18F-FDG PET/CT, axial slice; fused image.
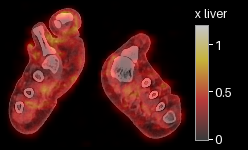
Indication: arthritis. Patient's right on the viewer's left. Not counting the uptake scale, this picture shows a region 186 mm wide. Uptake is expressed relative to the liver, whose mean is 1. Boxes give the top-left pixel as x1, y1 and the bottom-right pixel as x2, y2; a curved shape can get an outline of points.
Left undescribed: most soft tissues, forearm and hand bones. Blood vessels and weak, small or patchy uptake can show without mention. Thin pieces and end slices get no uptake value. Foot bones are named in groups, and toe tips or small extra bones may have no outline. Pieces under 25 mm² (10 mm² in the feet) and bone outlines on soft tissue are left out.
Ankle or foot level.
On this slice:
Left metatarsal bones: x1=112 y1=55 x2=136 y2=80 and x1=164 y1=112 x2=174 y2=122 and x1=141 y1=77 x2=151 y2=86 and x1=149 y1=91 x2=157 y2=99 and x1=157 y1=103 x2=165 y2=111; mean uptake 0.1 times the liver's
Right metatarsal bones: x1=32 y1=52 x2=59 y2=82 and x1=15 y1=101 x2=23 y2=113 and x1=23 y1=87 x2=33 y2=97; mean uptake 0.2 times the liver's
Left toe bones: x1=123 y1=44 x2=137 y2=59
Right toe bones: x1=35 y1=26 x2=54 y2=53 and x1=54 y1=12 x2=73 y2=28